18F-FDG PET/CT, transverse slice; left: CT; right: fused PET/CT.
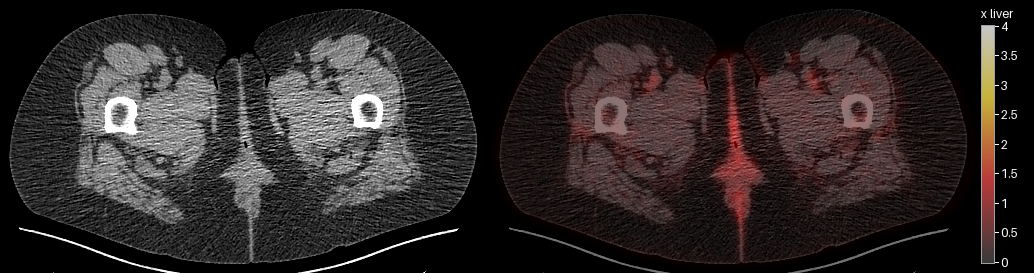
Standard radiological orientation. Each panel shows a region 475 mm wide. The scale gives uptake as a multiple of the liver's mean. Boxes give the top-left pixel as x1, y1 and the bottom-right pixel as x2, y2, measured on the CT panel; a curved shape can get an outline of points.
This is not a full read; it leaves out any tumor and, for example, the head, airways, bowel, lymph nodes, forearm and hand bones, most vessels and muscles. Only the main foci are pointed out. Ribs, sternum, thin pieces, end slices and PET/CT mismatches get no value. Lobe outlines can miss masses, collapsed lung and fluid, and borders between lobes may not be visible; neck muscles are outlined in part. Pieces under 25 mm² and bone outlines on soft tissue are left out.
Upper thighs.
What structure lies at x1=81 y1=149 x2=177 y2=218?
Right gluteus maximus, mean uptake 0.2 times the liver's.
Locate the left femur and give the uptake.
At x1=351 y1=94 x2=382 y2=128; mean uptake 0.4 times the liver's.
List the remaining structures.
Left gluteus maximus: x1=329 y1=139 x2=410 y2=208; mean uptake 0.2 times the liver's
Right femur: x1=104 y1=96 x2=138 y2=135; mean uptake 0.3 times the liver's